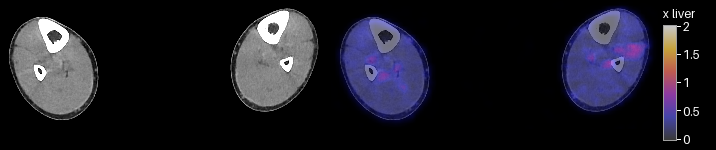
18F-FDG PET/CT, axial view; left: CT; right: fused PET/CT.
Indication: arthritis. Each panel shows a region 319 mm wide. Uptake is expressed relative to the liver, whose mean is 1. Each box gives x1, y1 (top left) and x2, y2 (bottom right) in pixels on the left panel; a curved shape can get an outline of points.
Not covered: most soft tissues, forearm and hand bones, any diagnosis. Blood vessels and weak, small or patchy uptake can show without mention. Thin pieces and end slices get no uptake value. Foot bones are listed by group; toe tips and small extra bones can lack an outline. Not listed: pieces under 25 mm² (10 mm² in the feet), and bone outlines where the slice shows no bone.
The slice passes through the lower legs.
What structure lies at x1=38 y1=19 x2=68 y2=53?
Right tibia, mean uptake 0.1 times the liver's.
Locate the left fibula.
At x1=281 y1=57 x2=292 y2=71.
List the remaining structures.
Left tibia: x1=258 y1=9 x2=289 y2=44; mean uptake 0.1 times the liver's
Right fibula: x1=33 y1=65 x2=46 y2=81